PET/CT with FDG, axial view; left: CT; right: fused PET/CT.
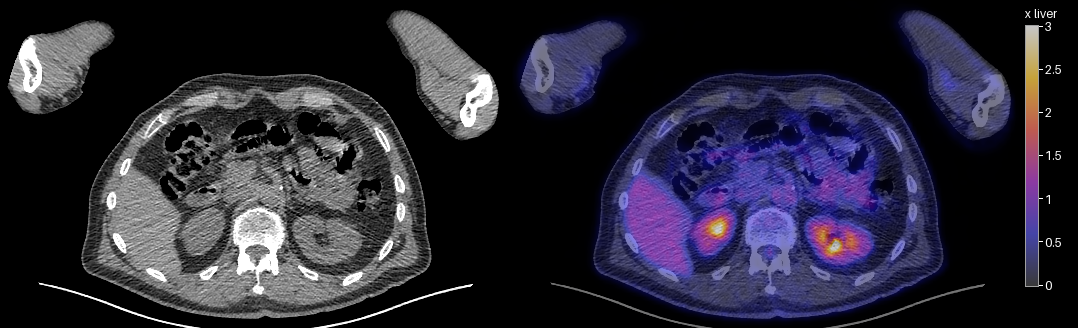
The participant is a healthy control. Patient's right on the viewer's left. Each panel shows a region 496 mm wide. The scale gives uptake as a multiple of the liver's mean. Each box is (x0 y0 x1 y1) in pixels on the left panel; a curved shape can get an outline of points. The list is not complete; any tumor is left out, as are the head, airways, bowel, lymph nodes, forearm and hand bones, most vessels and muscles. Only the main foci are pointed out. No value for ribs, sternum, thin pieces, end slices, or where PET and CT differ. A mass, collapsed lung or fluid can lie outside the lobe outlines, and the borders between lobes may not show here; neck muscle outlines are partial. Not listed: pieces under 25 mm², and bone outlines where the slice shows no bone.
Abdomen.
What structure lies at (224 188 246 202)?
Inferior vena cava, mean uptake 0.7 times the liver's.
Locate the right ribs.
At (146 113 165 135) and (121 158 130 174) and (107 192 114 208) and (114 233 125 251) and (200 267 216 279) and (146 269 165 280).
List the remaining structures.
Right humerus: (19 39 41 92); mean uptake 0.2 times the liver's
Aorta: (259 183 284 205); mean uptake 0.8 times the liver's
Left humerus: (460 75 491 126); mean uptake 0.2 times the liver's
Vertebrae (parts of two levels): (234 207 282 274) and (243 258 254 269) and (257 258 271 274) and (254 284 262 292); mean uptake 0.6 times the liver's
Right deep back muscles: (183 266 251 302); mean uptake 0.2 times the liver's
Left adrenal gland: (293 194 304 202)
Left kidney: (292 215 360 263); mean uptake 1.4 times the liver's
Left deep back muscles: (266 266 331 300); mean uptake 0.3 times the liver's
Pancreas: (222 159 258 185); mean uptake 0.6 times the liver's
Right kidney: (184 211 223 254); mean uptake 1.7 times the liver's
Liver: (115 168 183 274); mean uptake on this slice 1.0 times the whole liver's mean
Left ribs: (375 127 388 151) and (395 175 404 191) and (397 204 404 220) and (380 240 391 259) and (298 266 317 279) and (343 272 360 285)
On PET there is increased uptake at (308 231 313 241) and (314 239 329 254), in or next to the left kidney (brightest of these: peak above 3 times the liver's mean, the top of the scale). Increased uptake in or close to the right kidney lies at (197 219 213 236); peak above 3 times the liver's mean, the top of the scale.